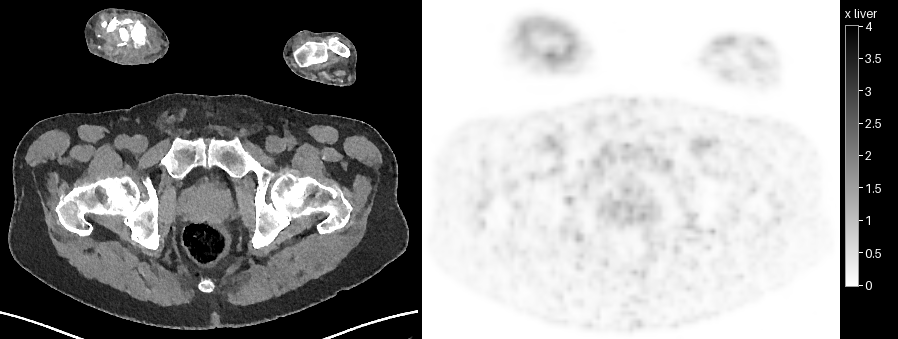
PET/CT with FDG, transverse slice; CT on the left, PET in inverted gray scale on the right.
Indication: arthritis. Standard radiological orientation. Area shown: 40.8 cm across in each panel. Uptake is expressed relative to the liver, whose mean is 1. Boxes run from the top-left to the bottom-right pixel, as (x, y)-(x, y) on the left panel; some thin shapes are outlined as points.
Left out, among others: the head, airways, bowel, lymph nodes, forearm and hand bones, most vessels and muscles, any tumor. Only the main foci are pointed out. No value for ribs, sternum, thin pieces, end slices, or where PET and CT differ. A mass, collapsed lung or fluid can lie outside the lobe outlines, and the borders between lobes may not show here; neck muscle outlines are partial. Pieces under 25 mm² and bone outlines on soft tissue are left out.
The slice passes through the pelvis.
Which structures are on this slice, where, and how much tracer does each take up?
Left femoral artery: (285, 136)-(295, 149). Right femoral artery at (116, 136)-(129, 147). Left femoral vein (265, 136)-(284, 153): mean uptake 0.9 times the liver's. Right femoral vein, (128, 136)-(147, 152), mean uptake 0.7 times the liver's. The left gluteus maximus is at (233, 230)-(358, 303), mean uptake 0.2 times the liver's. Right gluteus maximus, (59, 239)-(184, 304), mean uptake 0.2 times the liver's. The left iliopsoas is at (293, 145)-(329, 178), mean uptake 0.2 times the liver's. Right iliopsoas (90, 147)-(121, 172): mean uptake 0.2 times the liver's. The left acetabulum, ischium and pubic bone are at outline (211, 139) (238, 139) (246, 153) (272, 173) (264, 199) (268, 204) (274, 202) (291, 219) (267, 246) (256, 249) (251, 241) (256, 229) (258, 174) (248, 170) (235, 178) (220, 167) (210, 166) (208, 147), mean uptake 0.5 times the liver's. The right acetabulum and ischium are at (125, 179)-(158, 249), mean uptake 0.4 times the liver's. Right pubic bone (162, 137)-(204, 178): mean uptake 0.7 times the liver's. The coccyx or lowest sacrum is at (199, 279)-(214, 292). Left femur (272, 173)-(351, 234): mean uptake 0.1 times the liver's. The right femur is at (56, 176)-(139, 235), mean uptake 0.2 times the liver's.